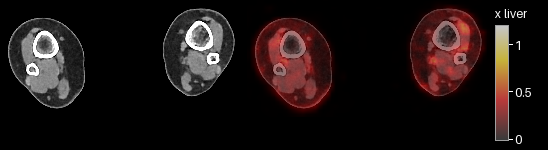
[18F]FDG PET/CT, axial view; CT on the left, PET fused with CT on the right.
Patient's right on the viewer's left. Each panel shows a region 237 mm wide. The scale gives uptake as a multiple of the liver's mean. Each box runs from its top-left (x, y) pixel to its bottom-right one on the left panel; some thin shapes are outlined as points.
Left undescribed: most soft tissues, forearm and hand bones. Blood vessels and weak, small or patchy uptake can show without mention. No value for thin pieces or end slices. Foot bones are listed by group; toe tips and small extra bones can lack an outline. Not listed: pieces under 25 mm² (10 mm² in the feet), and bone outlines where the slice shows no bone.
The slice passes through the lower legs.
The left fibula is at (207, 52) to (219, 65). Right fibula: (26, 63) to (39, 76). Left tibia, (186, 21) to (213, 51), mean uptake 0.1 times the liver's. Right tibia, (32, 31) to (57, 59), mean uptake 0.1 times the liver's.